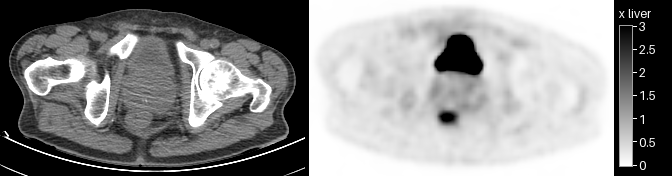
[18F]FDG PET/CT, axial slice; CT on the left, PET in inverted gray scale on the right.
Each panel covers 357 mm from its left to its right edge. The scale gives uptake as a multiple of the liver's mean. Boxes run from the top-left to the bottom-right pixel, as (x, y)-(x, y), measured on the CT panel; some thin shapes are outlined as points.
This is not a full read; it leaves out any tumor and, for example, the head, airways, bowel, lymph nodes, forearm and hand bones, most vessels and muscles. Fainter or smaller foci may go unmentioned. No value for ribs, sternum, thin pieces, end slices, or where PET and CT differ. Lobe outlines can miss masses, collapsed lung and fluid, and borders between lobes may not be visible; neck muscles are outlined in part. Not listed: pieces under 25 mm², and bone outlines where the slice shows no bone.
Pelvis.
On this slice:
Urinary bladder: (127, 36)-(174, 99); peak over 3 x liver, where the scale ends
Left femoral artery: (210, 39)-(218, 47)
Right femoral artery: (91, 31)-(98, 38)
Left femoral vein: (200, 39)-(210, 49)
Right femoral vein: (98, 33)-(106, 41)
Left gluteus maximus: (154, 114)-(269, 156); mean uptake 0.3 times the liver's
Right gluteus maximus: (34, 101)-(127, 152); mean uptake 0.3 times the liver's
Left iliopsoas: (221, 42)-(245, 61); mean uptake 0.3 times the liver's
Right iliopsoas: (61, 36)-(88, 53); mean uptake 0.4 times the liver's
Left acetabulum, superior pubic ramus and ischium: (178, 43)-(221, 126); mean uptake 0.6 times the liver's
Right ischium: (85, 75)-(109, 125); mean uptake 0.8 times the liver's
Right superior pubic ramus: (109, 34)-(136, 58); mean uptake 0.8 times the liver's
Left femur: (200, 60)-(270, 111); mean uptake 0.3 times the liver's
Right femur: (25, 57)-(86, 95); mean uptake 0.3 times the liver's
Increased uptake in or close to the urinary bladder lies at (125, 34)-(173, 75); peak over 3 x liver, where the scale ends.
Further areas of uptake in the abdomen or pelvis: (130, 111)-(147, 123); peak over 3 x liver, where the scale ends.